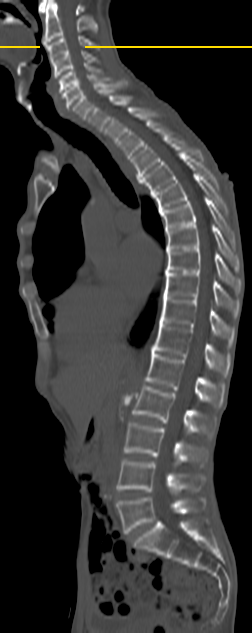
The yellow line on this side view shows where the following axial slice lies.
The slice is at C3.
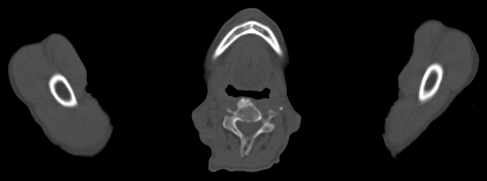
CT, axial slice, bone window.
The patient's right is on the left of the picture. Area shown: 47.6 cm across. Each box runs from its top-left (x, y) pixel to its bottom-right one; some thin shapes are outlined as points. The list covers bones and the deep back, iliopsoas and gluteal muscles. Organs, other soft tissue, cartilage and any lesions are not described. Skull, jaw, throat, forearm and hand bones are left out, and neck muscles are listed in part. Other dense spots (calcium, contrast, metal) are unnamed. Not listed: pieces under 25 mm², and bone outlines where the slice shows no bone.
Structures:
C3 vertebra: outline (241, 99) (249, 99) (260, 111) (261, 119) (269, 116) (269, 110) (276, 113) (269, 119) (274, 125) (273, 130) (255, 136) (246, 155) (240, 153) (240, 137) (223, 126) (224, 117) (234, 115) (227, 110) (236, 110)
Left humerus: (418, 62) to (443, 103)
Right humerus: (48, 72) to (77, 108)